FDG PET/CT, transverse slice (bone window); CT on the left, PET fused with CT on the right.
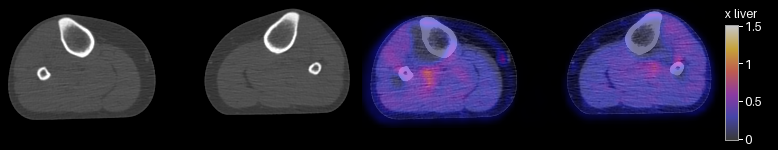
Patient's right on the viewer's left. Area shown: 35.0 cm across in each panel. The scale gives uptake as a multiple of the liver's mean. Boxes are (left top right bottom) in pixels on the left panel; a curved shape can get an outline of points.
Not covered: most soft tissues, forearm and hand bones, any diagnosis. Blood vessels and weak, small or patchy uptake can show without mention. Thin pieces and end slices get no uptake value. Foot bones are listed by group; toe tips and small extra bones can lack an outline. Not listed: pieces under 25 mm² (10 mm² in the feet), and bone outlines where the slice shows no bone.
The slice passes through the lower legs.
| Structure | Location | Uptake |
|---|---|---|
| left fibula | (308 62 321 75) | - |
| right fibula | (36 66 50 80) | - |
| left tibia | (263 11 299 54) | about 0.1 x liver |
| right tibia | (57 17 94 58) | about 0.2 x liver |